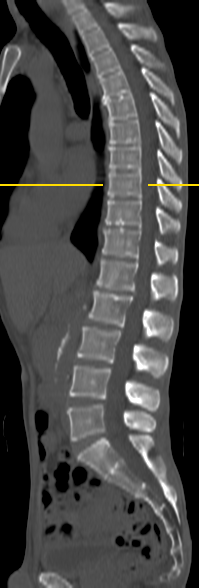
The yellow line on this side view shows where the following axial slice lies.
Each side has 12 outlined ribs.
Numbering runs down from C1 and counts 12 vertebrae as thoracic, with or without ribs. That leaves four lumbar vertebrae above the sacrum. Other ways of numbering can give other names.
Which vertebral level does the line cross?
The line crosses the T9 vertebral body.
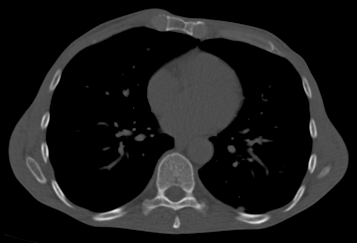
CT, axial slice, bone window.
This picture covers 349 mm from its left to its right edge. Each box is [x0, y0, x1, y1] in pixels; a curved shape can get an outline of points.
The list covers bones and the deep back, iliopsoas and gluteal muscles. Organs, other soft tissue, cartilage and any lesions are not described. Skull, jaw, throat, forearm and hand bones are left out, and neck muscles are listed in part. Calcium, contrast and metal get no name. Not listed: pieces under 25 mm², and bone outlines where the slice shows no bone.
Part of T8: [173, 217, 179, 226]. The T9 vertebra is at [143, 154, 206, 214]. The left 4th rib is at [266, 41, 279, 54]. Left 5th rib: [303, 78, 311, 97]. Left 6th rib at [309, 120, 316, 137]. Left 7th rib: [307, 155, 316, 173]. Left 8th rib at [284, 186, 303, 211]. Left 9th rib: [235, 212, 268, 223]. Right 5th rib at [49, 70, 60, 91]. Right 6th rib: [41, 112, 48, 129]. The right 7th rib is at [41, 143, 48, 163]. Right 8th rib at [52, 181, 72, 208]. The right 9th rib is at [93, 207, 126, 219]. The sternum is at [164, 16, 195, 34]. The left scapula is at [319, 167, 329, 177]. Right scapula: [26, 157, 46, 183]. Left deep back muscles: [181, 211, 228, 230]. The right deep back muscles are at [127, 209, 171, 230].